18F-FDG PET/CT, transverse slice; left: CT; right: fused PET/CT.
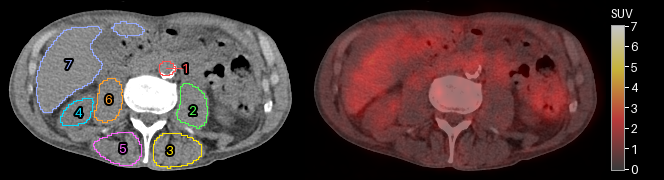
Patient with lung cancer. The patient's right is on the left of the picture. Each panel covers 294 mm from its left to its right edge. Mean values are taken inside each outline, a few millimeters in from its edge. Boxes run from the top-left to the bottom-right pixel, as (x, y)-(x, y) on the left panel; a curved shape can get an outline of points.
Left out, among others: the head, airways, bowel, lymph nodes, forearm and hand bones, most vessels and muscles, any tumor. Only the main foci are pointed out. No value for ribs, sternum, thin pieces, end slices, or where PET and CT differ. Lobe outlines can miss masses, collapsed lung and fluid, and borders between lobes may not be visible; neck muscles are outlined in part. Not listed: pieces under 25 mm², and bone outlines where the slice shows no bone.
Abdominal level.
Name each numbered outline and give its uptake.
1: aorta
2: left psoas, SUVmean 0.8
3: left deep back muscles, SUVmean 0.7
4: right kidney
5: right deep back muscles, SUVmean 0.7
6: right psoas, SUVmean 1.0
7: liver, SUVmean 1.8
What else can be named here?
Gallbladder: (91, 30)-(121, 63); SUVmean 2.1
Vertebra: (123, 76)-(176, 112) and outline (133, 120) (139, 121) (145, 127) (150, 127) (159, 121) (164, 123) (150, 137) (146, 162) (143, 162) (145, 141) (140, 130) (134, 126); SUVmean 1.2
Left rib: (265, 101)-(270, 111)